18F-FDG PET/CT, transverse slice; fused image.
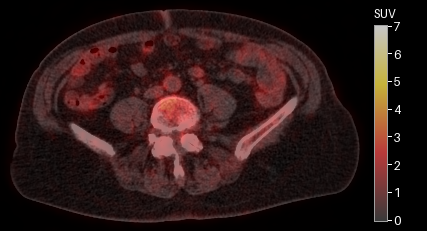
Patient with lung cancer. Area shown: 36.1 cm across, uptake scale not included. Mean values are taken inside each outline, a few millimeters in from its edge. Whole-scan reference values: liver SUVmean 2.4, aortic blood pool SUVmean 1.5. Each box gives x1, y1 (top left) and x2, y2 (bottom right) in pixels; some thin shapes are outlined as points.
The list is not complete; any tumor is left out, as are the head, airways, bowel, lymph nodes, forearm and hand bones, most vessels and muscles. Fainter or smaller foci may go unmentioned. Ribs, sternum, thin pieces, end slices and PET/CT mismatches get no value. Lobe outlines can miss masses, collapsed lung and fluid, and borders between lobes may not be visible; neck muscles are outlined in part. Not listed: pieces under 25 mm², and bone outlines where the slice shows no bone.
Lower abdomen, at the iliac crests.
| Structure | Location | Uptake |
|---|---|---|
| aorta | x1=165 y1=77 x2=178 y2=88 | - |
| IVC | x1=144 y1=86 x2=163 y2=97 | - |
| left paraspinal muscles | x1=185 y1=151 x2=233 y2=191 | mean SUV 0.7 |
| right paraspinal muscles | x1=116 y1=151 x2=173 y2=196 | mean SUV 0.6 |
| left gluteus medius | x1=259 y1=129 x2=286 y2=150 | - |
| left psoas muscle | x1=199 y1=85 x2=233 y2=120 | mean SUV 0.7 |
| right psoas muscle | x1=111 y1=97 x2=144 y2=131 | mean SUV 0.8 |
| left iliac bone | outline 293,97 297,97 297,104 280,124 258,140 243,160 234,156 239,140 263,125 | mean SUV 1.4 |
| right iliac bone | outline 70,123 112,146 112,156 99,153 83,140 77,139 71,131 | - |
| vertebrae (parts of two levels) | x1=151 y1=97 x2=198 y2=130 and x1=182 y1=134 x2=201 y2=148 and x1=151 y1=137 x2=170 y2=154 and x1=158 y1=143 x2=173 y2=156 and x1=184 y1=143 x2=198 y2=150 and x1=174 y1=158 x2=180 y2=176 | mean SUV 2.2 |